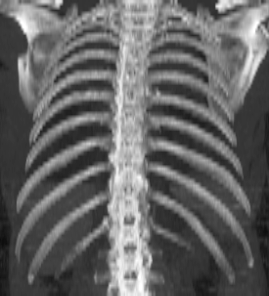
CT, coronal projection of the back half of the rib cage (maximum intensity).
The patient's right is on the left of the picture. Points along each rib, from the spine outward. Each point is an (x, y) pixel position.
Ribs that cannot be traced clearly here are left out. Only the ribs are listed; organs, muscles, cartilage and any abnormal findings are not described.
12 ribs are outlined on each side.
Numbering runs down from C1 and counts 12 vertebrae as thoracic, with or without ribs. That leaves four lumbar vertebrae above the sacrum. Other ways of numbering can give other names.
Left 1st rib: (167, 6)
Left 2nd rib: (167, 15)
Right 3rd rib: (108, 24) (87, 24)
Left 3rd rib: (166, 26) (187, 26)
Right 4th rib: (107, 37) (86, 38) (64, 51)
Left 4th rib: (166, 38) (185, 40) (204, 51)
Right 5th rib: (105, 55) (84, 56) (60, 68)
Left 5th rib: (163, 56) (183, 57) (203, 67)
Right 6th rib: (102, 74) (80, 76) (59, 86)
Left 6th rib: (159, 76) (180, 76) (201, 85)
Right 7th rib: (100, 95) (79, 97) (58, 106)
Left 7th rib: (158, 97) (179, 101) (200, 111)
Right 8th rib: (100, 117) (78, 119) (57, 131)
Left 8th rib: (157, 120) (178, 124) (198, 134)
Right 9th rib: (99, 139) (77, 149) (56, 162)
Left 9th rib: (157, 143) (177, 149) (198, 162)
Right 10th rib: (98, 168) (77, 178) (56, 193)
Left 10th rib: (156, 167) (177, 177) (198, 190)
Right 11th rib: (98, 200) (78, 213) (57, 230)
Left 11th rib: (156, 196) (177, 207) (199, 228)
Right 12th rib: (98, 229) (79, 247) (60, 268)
Left 12th rib: (157, 228) (178, 239)